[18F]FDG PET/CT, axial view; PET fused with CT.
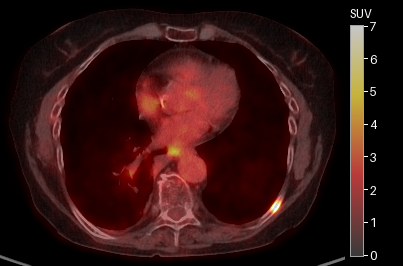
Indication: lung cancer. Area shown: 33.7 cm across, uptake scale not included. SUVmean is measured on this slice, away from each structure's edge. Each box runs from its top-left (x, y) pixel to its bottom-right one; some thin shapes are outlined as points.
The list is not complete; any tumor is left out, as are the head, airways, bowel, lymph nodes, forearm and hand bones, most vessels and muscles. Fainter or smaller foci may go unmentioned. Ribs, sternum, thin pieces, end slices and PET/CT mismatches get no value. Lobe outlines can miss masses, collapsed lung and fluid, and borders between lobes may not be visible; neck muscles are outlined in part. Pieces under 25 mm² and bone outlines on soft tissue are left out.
The slice passes through the chest.
On this slice:
- Left lower lobe: (196, 104) to (289, 223); SUVmean 0.8
- Right lower lobe: (61, 120) to (151, 229); SUVmean 0.7
- Right middle lobe: (61, 39) to (172, 125); SUVmean 0.4
- Left upper lobe: outline (202, 41) (245, 47) (271, 72) (285, 103) (267, 106) (238, 125) (227, 128) (241, 102) (241, 76) (234, 65) (195, 45); SUVmean 0.5
- Myocardium: outline (223, 64) (236, 71) (240, 95) (229, 116) (223, 122) (213, 124) (209, 119) (223, 109) (229, 98) (228, 78) (224, 74) (217, 75) (201, 97) (192, 93) (190, 88) (211, 67); SUVmean 1.7
- Left atrium: (159, 108) to (208, 143); SUVmean 2.5
- Right atrium: (133, 79) to (158, 118); SUVmean 2.6
- Left ventricle: (187, 75) to (229, 118); SUVmean 1.9
- Right ventricle: (163, 56) to (211, 87); SUVmean 1.7
- Aorta: (178, 153) to (206, 182) and (166, 90) to (175, 103); SUVmean 2.5
- Left deep back muscles: (181, 228) to (225, 245); SUVmean 0.9
- Right deep back muscles: (135, 230) to (171, 246); SUVmean 1.1
- Sternum: (164, 26) to (196, 41)
- Vertebrae (parts of two levels): (146, 174) to (200, 234) and (174, 231) to (178, 242); SUVmean 1.6
- Right ribs: (76, 49) to (100, 74) and (57, 87) to (66, 101) and (52, 105) to (60, 118) and (53, 120) to (60, 138) and (57, 148) to (63, 172) and (73, 210) to (115, 239)
- Left ribs: (261, 59) to (276, 74) and (281, 84) to (290, 97) and (289, 99) to (298, 113) and (289, 118) to (296, 134) and (287, 148) to (292, 170) and (248, 196) to (282, 229)
Focal uptake in the chest, near the midline, next to the left atrium, at (169, 149) to (178, 153): peak SUV 5.1 in this picture.